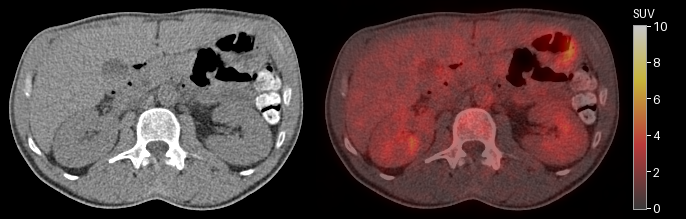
PET/CT with FDG, axial slice; left: CT; right: fused PET/CT.
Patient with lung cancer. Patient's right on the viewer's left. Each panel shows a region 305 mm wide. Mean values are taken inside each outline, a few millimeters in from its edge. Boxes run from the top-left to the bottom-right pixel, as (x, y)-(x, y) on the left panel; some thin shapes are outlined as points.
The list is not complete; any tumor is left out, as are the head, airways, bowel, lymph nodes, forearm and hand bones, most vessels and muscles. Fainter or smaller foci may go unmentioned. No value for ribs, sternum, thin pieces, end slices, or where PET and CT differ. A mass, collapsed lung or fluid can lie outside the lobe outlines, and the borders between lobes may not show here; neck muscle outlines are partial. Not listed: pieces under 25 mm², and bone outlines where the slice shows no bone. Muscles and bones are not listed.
Abdomen.
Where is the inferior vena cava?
At (122, 87)-(142, 101).
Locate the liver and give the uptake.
Outline (128, 22) (155, 23) (157, 27) (162, 22) (216, 23) (232, 32) (202, 46) (181, 52) (162, 52) (152, 58) (145, 56) (132, 64) (116, 58) (103, 62) (102, 76) (109, 80) (104, 95) (95, 106) (63, 119) (45, 152) (34, 138) (29, 119) (34, 80) (42, 57) (53, 43) (71, 34); SUVmean about 1.9.
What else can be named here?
Gallbladder: (102, 59)-(127, 79); SUVmean about 2.2
Left kidney: (206, 107)-(270, 164); SUVmean about 2.6
Stomach: (203, 33)-(264, 67); SUVmean about 2.9; in or next to it: peak SUV 5.2 in this picture
Pancreas: (142, 56)-(187, 81); SUVmean about 2.0
Aorta: (157, 83)-(178, 104); SUVmean about 2.1
Right kidney: (54, 108)-(116, 166); SUVmean about 2.6
On PET there is increased uptake at (93, 138)-(99, 149), in or next to the right kidney (peak SUV 4.5 in this picture).